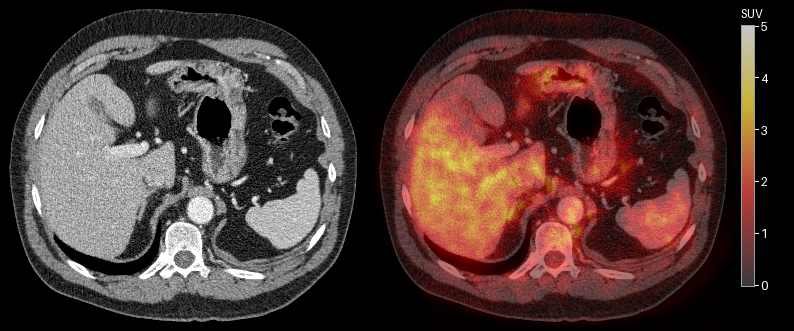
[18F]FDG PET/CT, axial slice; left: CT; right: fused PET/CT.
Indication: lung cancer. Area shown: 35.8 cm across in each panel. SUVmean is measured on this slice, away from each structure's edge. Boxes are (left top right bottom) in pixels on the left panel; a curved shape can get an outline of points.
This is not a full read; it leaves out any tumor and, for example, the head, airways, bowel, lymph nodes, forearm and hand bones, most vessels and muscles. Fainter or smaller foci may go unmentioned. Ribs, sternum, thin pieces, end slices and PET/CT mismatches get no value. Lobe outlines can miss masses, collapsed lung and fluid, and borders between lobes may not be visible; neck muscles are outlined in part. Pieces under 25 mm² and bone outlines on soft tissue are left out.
Level of the lung bases and upper abdomen.
The right adrenal gland is at (136 189 155 220). Gallbladder at (89 100 109 120). Liver, (38 73 174 257) and (146 60 183 74) and (147 97 155 116), SUVmean 2.4. Right lower lobe: outline 158,227 158,243 152,259 140,270 126,274 93,270 72,259 56,240 79,254 112,266 142,258 150,250. Spleen (246 169 320 248): SUVmean 1.7. The stomach is at (167 60 246 182), SUVmean 1.1. Aorta, (187 197 212 223), SUVmean 2.2. Inferior vena cava (146 169 166 186): SUVmean 2.1. The portal and splenic vein is at (104 141 148 159), SUVmean 1.8. The left deep back muscles are at (189 271 252 297), SUVmean 0.7. Right deep back muscles (115 275 180 299): SUVmean 0.8. The vertebra is at (160 223 209 277), SUVmean 2.1. Right ribs: (35 115 43 137) and (32 186 40 213) and (140 253 164 277) and (69 261 94 277). Left ribs at (321 117 329 136) and (329 164 336 180) and (307 224 323 250) and (225 269 262 277).